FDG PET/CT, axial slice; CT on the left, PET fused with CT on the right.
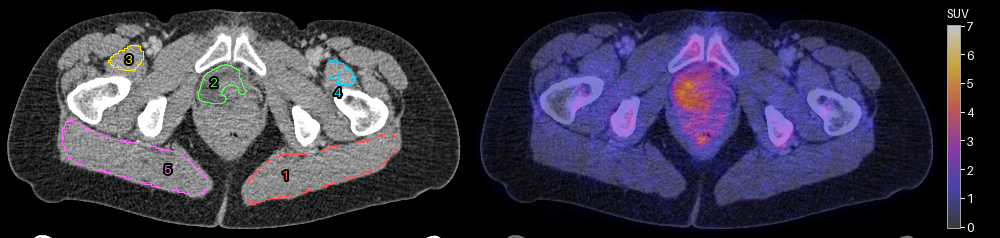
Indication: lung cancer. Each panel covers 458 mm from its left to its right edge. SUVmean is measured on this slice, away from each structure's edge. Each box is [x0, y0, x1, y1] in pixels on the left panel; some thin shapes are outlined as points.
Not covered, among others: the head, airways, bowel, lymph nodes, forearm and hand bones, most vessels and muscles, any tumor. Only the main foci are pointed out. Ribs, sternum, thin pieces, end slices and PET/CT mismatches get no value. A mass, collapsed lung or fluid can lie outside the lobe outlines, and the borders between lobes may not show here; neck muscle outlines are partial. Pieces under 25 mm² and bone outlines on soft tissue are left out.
The slice passes through the pelvis.
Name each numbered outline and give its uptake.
1: left gluteus maximus, SUVmean 0.8
2: urinary bladder, peak SUV 5.2 in this picture
3: right iliopsoas, SUVmean 1.1
4: left iliopsoas, SUVmean 1.0
5: right gluteus maximus, SUVmean 0.8
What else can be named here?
Left pubic bone: [235, 33, 266, 75]; SUVmean 2.3
Left ischium: [292, 106, 318, 145]; SUVmean 2.0
Right ischium: [138, 97, 166, 136]; SUVmean 2.1
Right pubic bone: [195, 33, 231, 72]; SUVmean 2.4
Left femur: [334, 89, 387, 135]; SUVmean 1.3
Right femur: [68, 75, 130, 123]; SUVmean 1.2
On PET there is increased uptake at [203, 81, 224, 106], in or next to the urinary bladder (peak SUV 5.2 in this picture).